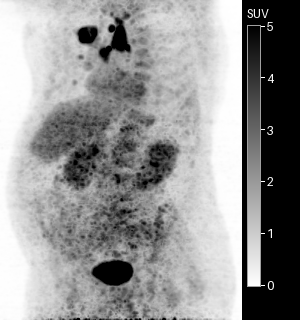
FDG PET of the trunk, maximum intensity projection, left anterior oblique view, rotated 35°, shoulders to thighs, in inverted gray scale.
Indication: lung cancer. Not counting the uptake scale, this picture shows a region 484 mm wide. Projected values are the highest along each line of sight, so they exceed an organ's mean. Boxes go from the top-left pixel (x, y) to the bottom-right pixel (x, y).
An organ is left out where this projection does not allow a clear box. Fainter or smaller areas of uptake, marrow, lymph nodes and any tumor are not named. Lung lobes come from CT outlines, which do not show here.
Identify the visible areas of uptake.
Heart, (81, 62) to (150, 114), peak SUV 4.0 in this picture. Liver, (24, 101) to (133, 171), projected value about SUV 2.9. Left kidney, (127, 137) to (181, 198), peak over SUV 5, where the scale ends. Right kidney, (56, 139) to (104, 195), peak over SUV 5, where the scale ends. Urinary bladder, (88, 257) to (134, 290), peak over SUV 5, where the scale ends.
An area of increased uptake lies in the chest, covering (97, 16) to (129, 63); peak over SUV 5, where the scale ends. There is a focus of increased uptake in the right lung field, in or next to the right upper lobe (peak over SUV 5, where the scale ends), at (75, 25) to (98, 45).